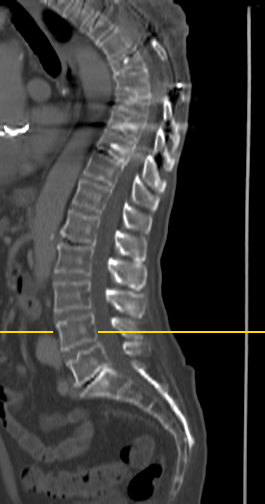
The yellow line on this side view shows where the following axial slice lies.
The slice is at L4.
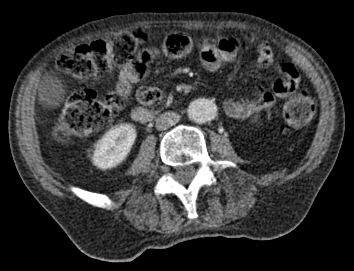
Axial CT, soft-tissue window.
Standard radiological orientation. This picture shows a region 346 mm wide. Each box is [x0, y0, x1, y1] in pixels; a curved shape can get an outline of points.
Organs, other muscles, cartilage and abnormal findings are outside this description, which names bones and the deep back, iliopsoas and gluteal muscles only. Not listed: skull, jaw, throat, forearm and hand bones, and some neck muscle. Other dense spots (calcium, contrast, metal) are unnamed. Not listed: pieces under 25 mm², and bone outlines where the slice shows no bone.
[{"structure": "L4", "location": "[160, 126, 235, 171] and outline 202,168 209,168 210,182 203,182 196,189 196,216 190,217 179,195 175,191 162,193 162,189 170,178 183,188 189,188"}, {"structure": "part of L5", "location": "[156, 177, 164, 191]"}, {"structure": "right iliac bone", "location": "[73, 188, 109, 205]"}, {"structure": "left paraspinal muscles", "location": "[200, 177, 253, 225]"}, {"structure": "right paraspinal muscles", "location": "[125, 189, 182, 231]"}, {"structure": "left psoas muscle", "location": "[211, 134, 233, 157]"}, {"structure": "right psoas muscle", "location": "[130, 137, 155, 173]"}]